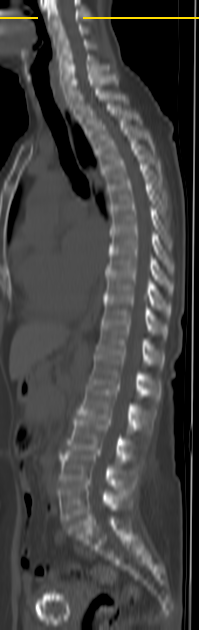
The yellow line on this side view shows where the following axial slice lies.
The slice is at C2.
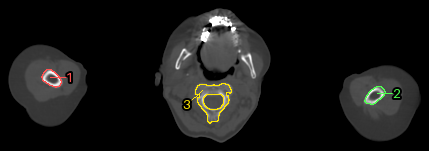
Transverse CT slice, bone window.
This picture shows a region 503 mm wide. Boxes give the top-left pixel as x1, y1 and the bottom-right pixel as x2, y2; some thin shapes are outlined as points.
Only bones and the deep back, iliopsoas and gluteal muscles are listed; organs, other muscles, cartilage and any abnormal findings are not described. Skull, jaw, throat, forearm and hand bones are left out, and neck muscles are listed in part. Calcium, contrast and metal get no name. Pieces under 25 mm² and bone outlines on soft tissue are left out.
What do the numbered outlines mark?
1: right humerus
2: left humerus
3: C2 vertebra